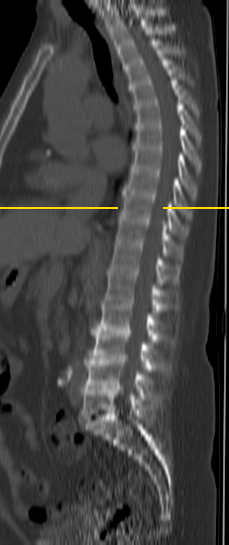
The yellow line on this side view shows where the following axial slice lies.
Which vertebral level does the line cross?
Level: T10.
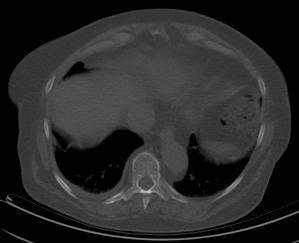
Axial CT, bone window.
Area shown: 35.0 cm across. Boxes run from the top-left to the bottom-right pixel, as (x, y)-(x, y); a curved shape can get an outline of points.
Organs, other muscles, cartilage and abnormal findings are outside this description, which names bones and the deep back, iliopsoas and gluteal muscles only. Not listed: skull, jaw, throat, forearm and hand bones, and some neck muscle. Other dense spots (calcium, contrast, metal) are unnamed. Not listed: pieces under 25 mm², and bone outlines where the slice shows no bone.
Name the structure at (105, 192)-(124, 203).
Right rib 10.
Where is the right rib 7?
At (45, 77)-(54, 93).
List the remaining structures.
Right rib 8: (44, 120)-(48, 138)
Left rib 9: (214, 175)-(242, 200)
Left paraspinal muscles: (149, 198)-(193, 216)
T10: (123, 152)-(168, 199)
Part of T9: (143, 197)-(149, 207)
Left rib 10: (161, 181)-(185, 201)
Left rib 8: (257, 123)-(264, 145)
Left rib 7: (258, 77)-(264, 95)
Right rib 9: (54, 173)-(76, 198)
Right paraspinal muscles: (101, 197)-(141, 215)